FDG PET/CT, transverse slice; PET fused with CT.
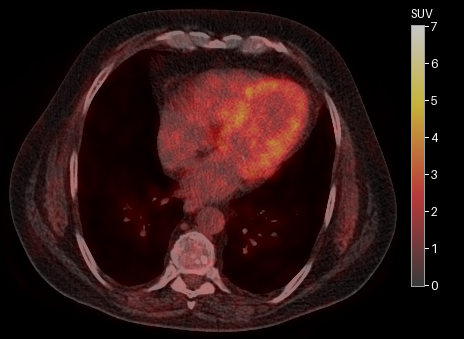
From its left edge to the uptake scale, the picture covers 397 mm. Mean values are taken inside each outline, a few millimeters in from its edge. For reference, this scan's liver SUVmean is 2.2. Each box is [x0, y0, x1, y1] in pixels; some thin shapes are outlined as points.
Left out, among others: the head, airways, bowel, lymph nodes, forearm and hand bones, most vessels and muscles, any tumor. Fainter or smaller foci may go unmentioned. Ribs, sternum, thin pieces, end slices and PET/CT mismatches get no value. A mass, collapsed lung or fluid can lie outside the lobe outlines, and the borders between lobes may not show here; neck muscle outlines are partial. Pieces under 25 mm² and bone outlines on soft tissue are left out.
The slice passes through the chest.
On this slice:
Lower lobe of the left lung: [224, 172, 330, 292]; mean SUV 0.5, well below the liver
Lower lobe of the right lung: [79, 144, 181, 285]; mean SUV 0.4, well below the liver
Middle lobe of the right lung: [80, 50, 158, 159]; mean SUV 0.3, well below the liver
Upper lobe of the left lung: outline 324,107 333,132 330,171 310,172 260,191 304,148; mean SUV 0.3, well below the liver
Heart muscle: outline 277,81 298,84 309,96 309,126 283,165 267,179 248,183 244,176 261,169 301,123 304,112 301,96 292,89 280,89 271,94 230,133 223,148 217,145 220,124 248,96; mean SUV 2.7, above the liver
Left atrium: [184, 152, 243, 199]; mean SUV 1.4, below the liver
Right atrium: [156, 109, 207, 168]; mean SUV 1.4, below the liver
Left ventricle: [222, 90, 303, 175]; mean SUV 2.3, similar to the liver
Right ventricle: [180, 69, 276, 129]; mean SUV 1.9, similar to the liver
Aorta: [197, 207, 224, 234]; mean SUV 1.3, below the liver
Left paraspinal muscles: [199, 297, 244, 316]; mean SUV 0.5
Right paraspinal muscles: [140, 292, 184, 311]; mean SUV 0.7
Vertebrae (parts of three levels): [171, 232, 212, 265] and [184, 252, 195, 257] and [179, 257, 213, 277] and [173, 278, 184, 285] and [171, 284, 213, 297] and [188, 301, 193, 308]
Right ribs: [83, 69, 109, 112] and [71, 153, 76, 199] and outline 77,235 86,244 98,270 98,276 106,285 103,285 94,276 88,266 80,249 and [147, 266, 174, 290]
Left ribs: [327, 96, 340, 145] and [325, 187, 333, 228] and outline 308,264 309,269 301,282 286,297 278,302 268,302 278,297 297,273 and [212, 270, 228, 291]